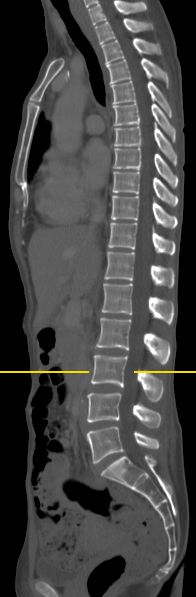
The yellow line on this side view shows where the following axial slice lies.
The slice is at L3.
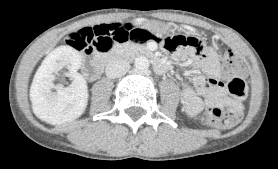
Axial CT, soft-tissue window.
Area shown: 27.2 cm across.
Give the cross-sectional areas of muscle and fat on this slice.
Subcutaneous fat: 36 cm²
Visceral fat: 13 cm², mean density -53 HU
Skeletal muscle: 83 cm², mean density 51 HU